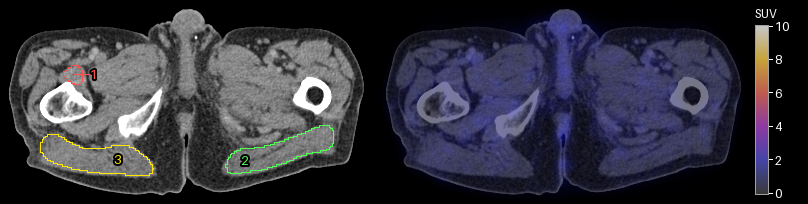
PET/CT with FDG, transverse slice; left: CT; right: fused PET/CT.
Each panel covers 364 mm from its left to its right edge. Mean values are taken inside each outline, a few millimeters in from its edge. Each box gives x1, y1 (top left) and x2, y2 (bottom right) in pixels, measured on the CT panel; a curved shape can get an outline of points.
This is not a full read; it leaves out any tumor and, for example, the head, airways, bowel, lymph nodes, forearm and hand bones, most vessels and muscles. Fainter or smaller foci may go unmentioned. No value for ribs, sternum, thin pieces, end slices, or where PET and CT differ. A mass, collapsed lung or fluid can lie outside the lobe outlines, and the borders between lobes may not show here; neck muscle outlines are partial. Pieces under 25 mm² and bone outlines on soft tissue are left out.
Pelvis.
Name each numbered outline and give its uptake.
1: right iliopsoas, SUVmean 0.9
2: left gluteus maximus, SUVmean 0.7
3: right gluteus maximus, SUVmean 0.8
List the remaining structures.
Right inferior pubic (ischiopubic) ramus and ischium: x1=119 y1=88 x2=161 y2=136; SUVmean 0.7
Left femur: x1=293 y1=77 x2=331 y2=113; SUVmean 0.4
Right femur: x1=39 y1=82 x2=91 y2=122; SUVmean 0.6